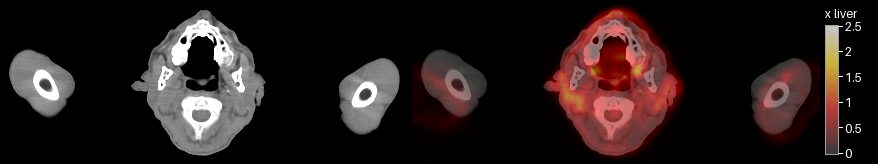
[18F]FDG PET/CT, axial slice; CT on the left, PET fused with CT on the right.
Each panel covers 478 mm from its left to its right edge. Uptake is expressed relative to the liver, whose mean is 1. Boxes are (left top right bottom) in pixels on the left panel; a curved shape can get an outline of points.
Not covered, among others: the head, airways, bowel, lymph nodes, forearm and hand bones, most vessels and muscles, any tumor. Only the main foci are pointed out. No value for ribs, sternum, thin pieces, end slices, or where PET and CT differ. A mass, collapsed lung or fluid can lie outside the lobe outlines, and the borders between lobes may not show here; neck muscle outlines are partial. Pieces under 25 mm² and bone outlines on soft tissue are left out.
Level of the upper cervical spine.
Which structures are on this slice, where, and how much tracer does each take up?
Left humerus (352 81 376 107): mean uptake 0.3 times the liver's. Right humerus, (33 69 58 99), mean uptake 0.2 times the liver's. The cervical vertebra is at (182 97 220 139).
There is a focus of increased uptake at the level of the upper neck, left of the midline, in front of the spine (peak uptake 1.6 times the liver's mean), at (223 66 228 74).